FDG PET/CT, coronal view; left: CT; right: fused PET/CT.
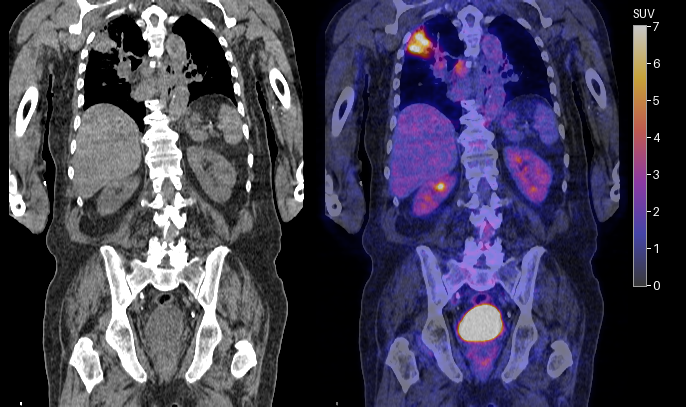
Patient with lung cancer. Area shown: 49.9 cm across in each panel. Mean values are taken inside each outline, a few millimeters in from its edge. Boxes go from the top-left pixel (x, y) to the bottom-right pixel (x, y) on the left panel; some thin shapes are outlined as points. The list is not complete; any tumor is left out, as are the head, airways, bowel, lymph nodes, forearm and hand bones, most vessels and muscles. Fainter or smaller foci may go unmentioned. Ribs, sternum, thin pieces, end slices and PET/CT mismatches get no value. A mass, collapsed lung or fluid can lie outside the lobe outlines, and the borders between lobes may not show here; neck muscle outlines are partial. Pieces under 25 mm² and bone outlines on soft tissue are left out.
The plane lies in the back part of the trunk.
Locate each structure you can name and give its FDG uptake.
Urinary bladder (144, 315) to (181, 340): peak over SUV 7, where the scale ends. Left kidney, (186, 146) to (236, 202), SUVmean about 2.6, above the liver. The right kidney is at (96, 176) to (139, 215), SUVmean about 3.0, above the liver. The liver is at (73, 103) to (140, 198), SUVmean about 2.0. Left lower lobe (186, 41) to (235, 104): SUVmean about 0.6, well below the liver. Right lower lobe outline (122, 84) (128, 84) (129, 97) (136, 103) (142, 103) (144, 107) (143, 127) (140, 130) (138, 124) (128, 113) (111, 102) (94, 102) (87, 108) (83, 108) (84, 99) (98, 92) (114, 92): SUVmean about 0.9, below the liver. The right middle lobe is at (83, 75) to (121, 98), SUVmean about 0.6, well below the liver. The left upper lobe is at (172, 15) to (217, 48), SUVmean about 0.7, well below the liver. The right upper lobe is at (84, 15) to (145, 80), SUVmean about 0.9, below the liver. Spleen, (218, 105) to (242, 143) and (188, 128) to (207, 142), SUVmean about 1.6, below the liver. The stomach is at (185, 113) to (199, 128). Left atrium: (138, 83) to (154, 97). Aorta (166, 34) to (189, 119): SUVmean about 1.9, similar to the liver. Portal and splenic vein: (209, 128) to (213, 134). The pulmonary artery is at (119, 66) to (130, 76). Left deep back muscles (185, 221) to (203, 245) and (157, 0) to (172, 10): SUVmean about 0.8. Right deep back muscles, (138, 218) to (156, 245) and (130, 0) to (148, 10), SUVmean about 1.1. Left gluteus medius, (222, 255) to (262, 335), SUVmean about 0.5. Right gluteus medius, (65, 253) to (102, 340), SUVmean about 0.6. The left gluteus minimus is at (222, 319) to (234, 329). The right gluteus minimus is at outline (106, 302) (109, 306) (109, 314) (107, 315) (105, 327) (98, 333) (86, 335) (98, 322). Left hip bone outline (218, 246) (226, 246) (229, 249) (223, 259) (217, 281) (217, 293) (215, 294) (215, 320) (219, 326) (221, 337) (213, 347) (208, 367) (201, 373) (199, 378) (193, 382) (186, 382) (185, 371) (193, 361) (197, 330) (204, 316) (204, 308) (197, 299) (197, 294) (200, 292) (200, 287) (204, 282) (206, 259) (214, 248): SUVmean about 0.9. Right ilium, acetabulum and ischium outline (100, 246) (111, 246) (114, 249) (118, 257) (118, 265) (123, 272) (123, 277) (131, 296) (125, 308) (125, 314) (132, 336) (135, 359) (145, 373) (143, 382) (135, 380) (129, 371) (124, 368) (118, 353) (108, 344) (105, 337) (105, 332) (112, 316) (112, 293) (110, 292) (110, 283) (106, 275) (103, 257) (99, 250): SUVmean about 0.8. The sacrum is at (127, 257) to (203, 297), SUVmean about 1.5. The left femur is at (231, 339) to (255, 378), SUVmean about 0.5. Right femur, (70, 338) to (101, 393), SUVmean about 0.5. Left humerus, (269, 68) to (289, 108), SUVmean about 0.7. Right humerus (16, 86) to (37, 136): SUVmean about 0.8. Left scapula at outline (208, 0) (218, 0) (223, 8) (224, 14) (227, 17) (233, 17) (234, 25) (230, 25) (228, 27) (225, 23) (224, 15) (221, 9). Right scapula outline (76, 0) (86, 0) (88, 4) (93, 6) (106, 4) (110, 0) (115, 1) (103, 7) (91, 8) (85, 12) (81, 19) (80, 31) (76, 35) (69, 31) (69, 26) (77, 23) (80, 18) (80, 8): SUVmean about 0.7. Vertebrae (parts of 13 levels) (129, 4) to (135, 10) and (141, 6) to (165, 16) and (143, 15) to (166, 37) and (148, 36) to (163, 52) and (149, 51) to (159, 55) and (154, 111) to (165, 119) and (152, 120) to (176, 136) and (150, 137) to (176, 155) and (149, 154) to (181, 177) and (153, 176) to (163, 190) and (169, 176) to (180, 188) and (141, 193) to (160, 207) and outline (176, 193) (179, 193) (183, 199) (190, 199) (191, 201) (191, 203) (180, 205) (177, 208) (181, 226) (178, 228) (170, 215) (167, 216) (163, 224) (158, 224) (158, 218) (163, 213) (164, 208) (168, 204) (173, 208) (176, 205) and (153, 212) to (157, 222) and (182, 214) to (185, 226) and (163, 221) to (168, 235) and (149, 236) to (165, 252) and (169, 236) to (184, 252) and (147, 242) to (164, 260) and (169, 242) to (184, 260): SUVmean about 1.5. Right ribs: (107, 9) to (123, 18) and (137, 21) to (143, 25) and (86, 32) to (93, 44) and (80, 51) to (86, 59) and (79, 64) to (84, 72) and (77, 79) to (82, 89) and (77, 96) to (82, 108) and (74, 116) to (79, 130) and (71, 141) to (75, 153) and (68, 167) to (72, 177) and (77, 197) to (81, 205). Left ribs: (168, 17) to (176, 22) and (202, 19) to (213, 29) and (218, 38) to (226, 46) and (225, 53) to (231, 61) and (230, 68) to (236, 78) and (233, 83) to (239, 95) and (238, 103) to (243, 115) and (243, 126) to (248, 138) and (249, 154) to (252, 166) and (247, 180) to (249, 190).
Increased uptake in or close to the urinary bladder lies at (141, 304) to (185, 340); peak over SUV 7, where the scale ends. Increased uptake in or close to the left kidney lies at (201, 158) to (204, 160) and (216, 188) to (218, 190); brightest of these: peak SUV 4.4 in this picture. On PET there is increased uptake at (118, 182) to (128, 190), in or next to the right kidney (peak over SUV 7, where the scale ends).
Focal uptake in the chest, right of the midline, next to the right upper lobe and a right rib, at (90, 26) to (119, 57): peak over SUV 7, where the scale ends. Focal uptake in the chest, right of the midline, at (138, 60) to (148, 74): peak SUV 4.5 in this picture.